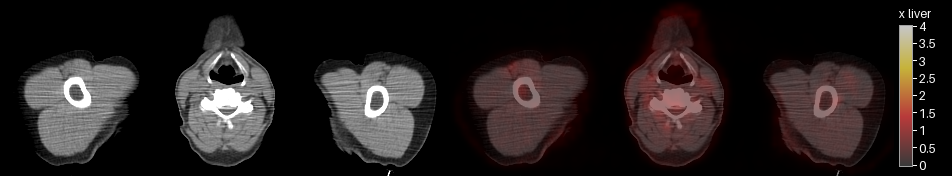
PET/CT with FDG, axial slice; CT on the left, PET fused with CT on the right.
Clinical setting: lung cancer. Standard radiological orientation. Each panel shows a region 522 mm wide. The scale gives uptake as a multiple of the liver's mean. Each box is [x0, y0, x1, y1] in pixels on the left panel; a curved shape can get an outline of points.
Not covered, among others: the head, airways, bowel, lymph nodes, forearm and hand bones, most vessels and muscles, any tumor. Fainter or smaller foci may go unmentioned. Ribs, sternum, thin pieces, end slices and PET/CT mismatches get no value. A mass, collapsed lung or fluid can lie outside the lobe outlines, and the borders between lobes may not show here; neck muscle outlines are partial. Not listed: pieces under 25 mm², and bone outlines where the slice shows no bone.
The slice passes through the middle of the neck.
The left humerus is at [365, 85, 388, 117], mean uptake 0.4 times the liver's. The right humerus is at [64, 77, 90, 107], mean uptake 0.4 times the liver's. Cervical vertebrae (parts of two levels): [222, 89, 231, 95] and [201, 90, 252, 118] and [228, 123, 232, 127].